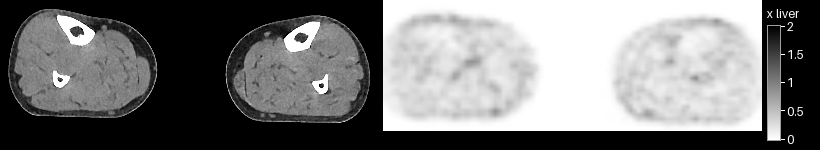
PET/CT with FDG, axial slice; left: CT; right: PET, darker meaning more uptake.
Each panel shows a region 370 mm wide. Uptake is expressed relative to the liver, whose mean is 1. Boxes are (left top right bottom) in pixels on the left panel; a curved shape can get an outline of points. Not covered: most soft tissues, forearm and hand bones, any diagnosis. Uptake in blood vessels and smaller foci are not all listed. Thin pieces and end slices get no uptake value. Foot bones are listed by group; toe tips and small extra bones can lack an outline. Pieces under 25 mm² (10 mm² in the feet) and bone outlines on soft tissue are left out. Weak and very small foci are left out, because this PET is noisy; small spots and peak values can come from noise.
Lower legs.
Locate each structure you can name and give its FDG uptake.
On this slice:
Left fibula: (312 74 328 93)
Right fibula: (53 71 69 87)
Left tibia: (285 20 319 51); mean uptake 0.3 times the liver's
Right tibia: (57 15 93 45); mean uptake 0.3 times the liver's